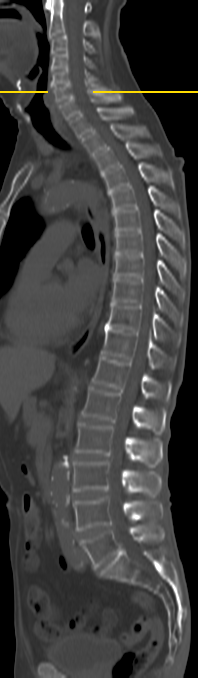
Sagittal CT along the spine; the yellow line, broken over the vertebra, marks the level of the next picture.
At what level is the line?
The line runs through the body of C6.
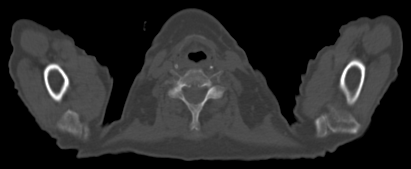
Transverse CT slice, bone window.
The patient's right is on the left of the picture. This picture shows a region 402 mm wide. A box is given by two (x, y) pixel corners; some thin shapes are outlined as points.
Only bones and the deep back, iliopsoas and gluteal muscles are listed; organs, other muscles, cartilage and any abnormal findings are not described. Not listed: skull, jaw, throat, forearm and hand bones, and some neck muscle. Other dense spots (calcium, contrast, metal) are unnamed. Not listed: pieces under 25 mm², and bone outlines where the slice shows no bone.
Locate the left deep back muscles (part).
At (205, 118)-(222, 132).
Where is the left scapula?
At (326, 104)-(359, 133).
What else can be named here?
Right humerus: (44, 62)-(68, 102)
Left clavicle: (314, 115)-(327, 135)
Left humerus: (339, 58)-(365, 107)
Right scapula: (58, 111)-(82, 134)
Part of C7: (208, 85)-(224, 92)
C6 vertebra: outline (188, 70) (201, 70) (206, 76) (221, 72) (218, 80) (210, 78) (210, 86) (181, 88) (189, 104) (199, 104) (208, 92) (222, 93) (221, 97) (208, 98) (204, 102) (198, 113) (196, 129) (192, 127) (188, 105) (181, 98) (169, 97) (168, 92) (175, 85) (166, 83) (179, 80) (179, 76) (172, 72) (182, 76)
Right deep back muscles (part): (166, 115)-(184, 131)